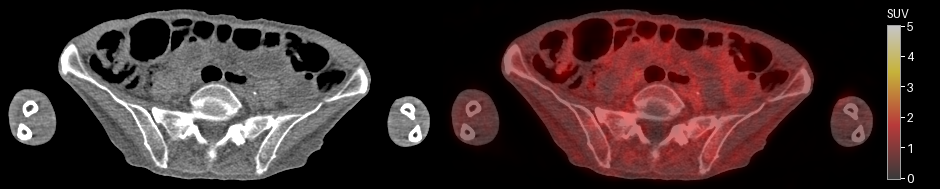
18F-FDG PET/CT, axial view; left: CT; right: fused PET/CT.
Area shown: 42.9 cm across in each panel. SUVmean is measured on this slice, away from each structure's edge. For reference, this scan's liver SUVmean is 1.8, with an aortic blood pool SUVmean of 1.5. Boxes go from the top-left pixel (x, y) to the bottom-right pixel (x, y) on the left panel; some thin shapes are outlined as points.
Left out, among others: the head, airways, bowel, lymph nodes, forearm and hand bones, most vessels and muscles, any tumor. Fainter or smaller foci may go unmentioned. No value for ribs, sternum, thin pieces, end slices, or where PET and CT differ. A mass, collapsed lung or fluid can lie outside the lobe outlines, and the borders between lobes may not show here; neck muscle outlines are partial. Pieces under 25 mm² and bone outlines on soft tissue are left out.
Pelvis.
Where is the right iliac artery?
At (184, 74) to (195, 80).
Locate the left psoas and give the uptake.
At (254, 80) to (280, 103); SUVmean 0.8.
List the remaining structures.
Right iliac vein: (179, 81) to (190, 93)
Right iliacus: (105, 83) to (150, 105)
Right gluteus medius: outline (70, 78) (95, 87) (126, 112) (140, 131) (140, 142) (131, 139) (101, 104) (83, 86) (73, 85); SUVmean 0.8
Left iliac vein: (231, 83) to (258, 105); SUVmean 1.7, similar to the liver
Sacrum: (151, 107) to (233, 143) and outline (265, 115) (270, 115) (273, 120) (269, 128) (250, 139) (228, 137) (223, 145) (213, 149) (215, 156) (211, 157) (211, 144) (220, 141) (233, 124); SUVmean 1.3
Left ilium: outline (358, 67) (366, 75) (364, 93) (331, 100) (325, 108) (319, 107) (294, 123) (281, 138) (266, 170) (259, 174) (256, 155) (273, 128) (274, 120) (284, 115) (304, 114) (314, 109) (319, 100) (334, 97); SUVmean 1.2
Vertebra: (190, 84) to (240, 113) and (233, 138) to (238, 143); SUVmean 1.3
Left iliacus: (279, 100) to (317, 113)
Left deep back muscles: (216, 148) to (252, 176); SUVmean 1.0
Right ilium: outline (70, 44) (76, 47) (84, 70) (94, 80) (122, 100) (147, 111) (166, 144) (166, 167) (154, 162) (144, 135) (126, 106) (95, 83) (70, 71) (62, 71) (61, 57); SUVmean 1.1
Right psoas: (150, 69) to (178, 99); SUVmean 0.9
Left gluteus medius: outline (344, 98) (349, 98) (349, 105) (344, 110) (322, 123) (292, 150) (281, 153) (282, 143) (294, 127) (328, 104); SUVmean 0.8
Right deep back muscles: (171, 141) to (204, 171); SUVmean 1.1